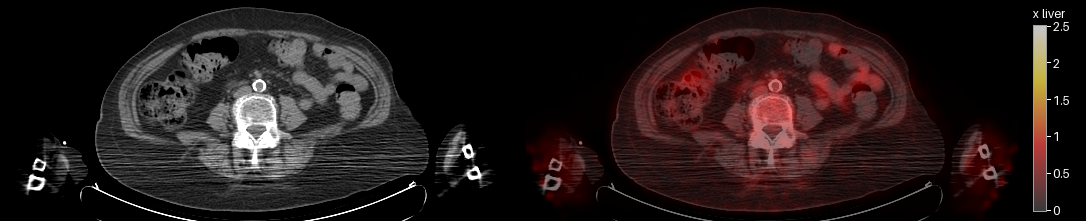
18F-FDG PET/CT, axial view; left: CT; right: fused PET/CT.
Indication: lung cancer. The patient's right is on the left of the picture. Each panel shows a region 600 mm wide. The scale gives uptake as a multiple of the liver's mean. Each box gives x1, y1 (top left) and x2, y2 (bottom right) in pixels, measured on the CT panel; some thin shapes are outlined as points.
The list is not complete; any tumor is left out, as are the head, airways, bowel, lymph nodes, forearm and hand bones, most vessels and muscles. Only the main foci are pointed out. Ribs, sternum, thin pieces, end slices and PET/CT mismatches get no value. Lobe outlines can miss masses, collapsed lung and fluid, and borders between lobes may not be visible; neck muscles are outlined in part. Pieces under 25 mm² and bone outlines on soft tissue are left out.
Abdominal level.
On this slice:
- Aorta: x1=253 y1=80 x2=265 y2=89
- Inferior vena cava: x1=234 y1=86 x2=251 y2=96
- Left deep back muscles: x1=261 y1=141 x2=311 y2=177; mean uptake 0.3 times the liver's
- Right deep back muscles: x1=200 y1=145 x2=249 y2=177; mean uptake 0.3 times the liver's
- Left psoas: x1=280 y1=98 x2=303 y2=127; mean uptake 0.3 times the liver's
- Right psoas: x1=209 y1=103 x2=228 y2=130; mean uptake 0.4 times the liver's
- Vertebrae (parts of two levels): x1=232 y1=96 x2=290 y2=146 and x1=239 y1=137 x2=253 y2=148 and x1=258 y1=138 x2=270 y2=147 and x1=252 y1=146 x2=257 y2=162; mean uptake 0.7 times the liver's